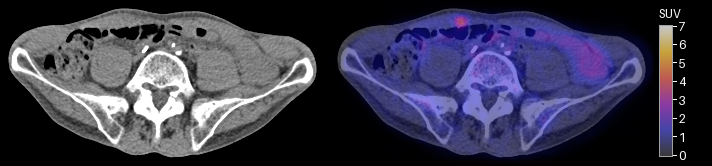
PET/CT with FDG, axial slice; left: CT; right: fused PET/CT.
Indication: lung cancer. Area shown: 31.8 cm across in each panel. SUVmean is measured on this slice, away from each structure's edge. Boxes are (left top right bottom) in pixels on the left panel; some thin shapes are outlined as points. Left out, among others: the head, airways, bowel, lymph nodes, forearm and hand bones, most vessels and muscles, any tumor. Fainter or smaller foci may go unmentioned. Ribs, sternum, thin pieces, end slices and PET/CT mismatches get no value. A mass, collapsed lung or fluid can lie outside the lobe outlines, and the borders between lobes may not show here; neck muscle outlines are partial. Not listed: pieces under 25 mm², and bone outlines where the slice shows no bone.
Pelvis.
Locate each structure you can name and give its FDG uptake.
Anatomy and uptake:
- Left common iliac artery: (171 44 181 55)
- Right iliac artery: (136 42 147 52)
- Left iliac vein: (162 48 172 52)
- Right iliac vein: (133 51 140 60)
- Left deep back muscles: (164 119 187 153); SUVmean 0.7
- Right deep back muscles: (124 116 152 150); SUVmean 0.7
- Left gluteus medius: outline 287,87 295,87 295,90 254,120 227,132 219,130 222,122 234,111; SUVmean 0.7
- Right gluteus medius: outline 36,82 83,107 92,116 93,126 71,117 51,103; SUVmean 0.8
- Left iliopsoas: (196 50 269 96); SUVmean 0.9
- Right psoas: (91 45 130 83); SUVmean 0.9
- Right iliacus: (47 74 100 92)
- Left ilium: outline 302,57 307,57 312,67 312,75 306,83 290,84 234,107 213,128 212,135 197,150 193,149 191,128 198,126 198,119 214,101 258,96 283,81; SUVmean 1.0
- Right ilium: outline 16,47 24,48 33,66 50,81 76,93 106,96 110,117 123,128 120,140 111,143 99,129 93,114 72,96 30,73 13,69 11,56; SUVmean 1.2
- Sacrum: (107 96 127 112) and (191 101 212 118); SUVmean 0.9
- Vertebra: (127 51 192 135); SUVmean 1.6